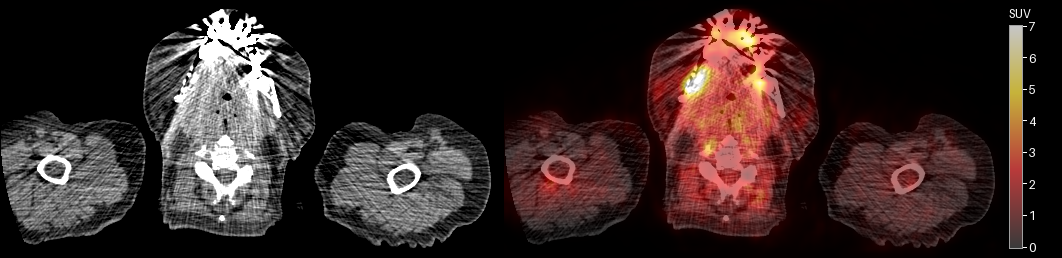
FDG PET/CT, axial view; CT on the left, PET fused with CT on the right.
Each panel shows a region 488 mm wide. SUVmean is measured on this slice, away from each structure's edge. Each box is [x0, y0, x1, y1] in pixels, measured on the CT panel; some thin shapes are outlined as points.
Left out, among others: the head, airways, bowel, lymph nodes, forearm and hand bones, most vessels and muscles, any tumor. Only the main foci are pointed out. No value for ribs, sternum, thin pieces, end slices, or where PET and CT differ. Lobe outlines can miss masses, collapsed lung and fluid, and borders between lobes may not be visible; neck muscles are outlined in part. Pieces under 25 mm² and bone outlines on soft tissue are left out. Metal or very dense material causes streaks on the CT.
Level of the middle cervical spine.
On this slice:
Left humerus: [387, 163, 419, 194]; SUVmean about 1.4
Right humerus: [38, 155, 71, 185]; SUVmean about 1.4
Cervical vertebrae (parts of three levels): [218, 136, 233, 145] and [195, 146, 237, 166] and [244, 150, 253, 158] and outline 200,162 210,167 216,180 224,187 228,187 238,175 237,170 231,168 235,164 238,169 251,167 250,180 234,187 233,203 228,194 221,195 214,203 217,189 195,171 195,164; SUVmean about 1.5
Focal uptake at the level of the middle of the neck, over 4 cm in front of the spine, right of the midline, at [176, 64, 213, 105]: peak over SUV 7, where the scale ends. There is a focus of increased uptake at the level of the middle of the neck, over 4 cm in front of the spine (peak SUV 6.3 in this picture), at [217, 28, 254, 55]. A focus of increased uptake lies at the level of the middle of the neck, over 4 cm in front of the spine, at [235, 62, 262, 97]; peak SUV 6.3 in this picture. Focal uptake at the level of the middle of the neck, right of the midline, next to the spine, at [199, 137, 213, 155]: peak SUV 4.4 in this picture. Focal uptake at the level of the middle of the neck, over 4 cm in front of the spine, at [206, 27, 217, 41]: peak SUV 4.3 in this picture. Focal uptake at the level of the middle of the neck, near the midline, in front of the spine, at [220, 109, 241, 132]: peak SUV 4.1 in this picture. At the edge of a vertebra, degenerative change or muscle can take up FDG; infection, inflammation or a tumor can look the same.